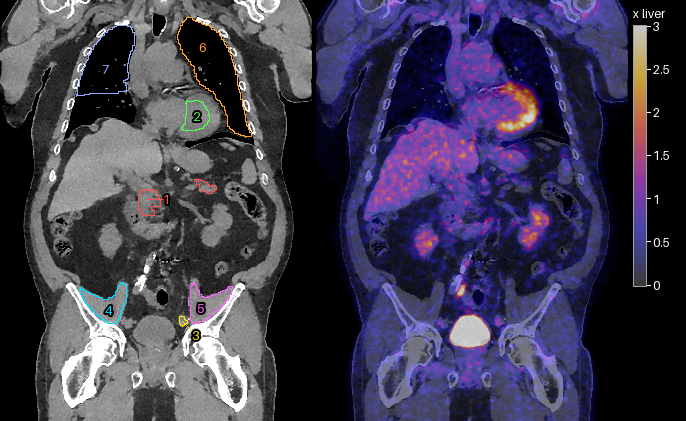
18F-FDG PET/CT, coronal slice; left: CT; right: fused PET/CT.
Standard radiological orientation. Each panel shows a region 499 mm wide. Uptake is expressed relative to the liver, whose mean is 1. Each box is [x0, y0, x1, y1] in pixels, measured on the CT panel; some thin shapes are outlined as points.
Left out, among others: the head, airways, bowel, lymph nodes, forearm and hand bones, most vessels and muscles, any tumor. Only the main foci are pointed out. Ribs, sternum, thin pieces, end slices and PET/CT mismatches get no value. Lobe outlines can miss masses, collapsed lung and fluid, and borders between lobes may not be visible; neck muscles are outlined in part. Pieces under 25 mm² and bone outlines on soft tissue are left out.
The plane lies in the middle of the trunk.
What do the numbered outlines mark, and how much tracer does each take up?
1: pancreas, mean uptake 0.7 times the liver's
2: left ventricle, mean uptake 1.6 times the liver's
3: left iliac vein
4: right iliopsoas, mean uptake 0.2 times the liver's
5: left iliopsoas, mean uptake 0.3 times the liver's
6: left upper lobe, mean uptake 0.2 times the liver's
7: right upper lobe, mean uptake 0.2 times the liver's
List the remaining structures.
Urinary bladder: [133, 315, 174, 343]; peak above 3 times the liver's mean, the top of the scale
Left kidney: [202, 204, 231, 245]; mean uptake 1.5 times the liver's
Right kidney: [99, 225, 120, 255]; mean uptake 1.6 times the liver's
Liver: [48, 117, 162, 219]; here 1.1 times the whole liver's mean
Left lower lobe: outline 218,132 230,132 231,134 241,137 251,137 251,141 241,140 235,136 220,135 211,136 204,140 198,140 193,144 186,144 186,141 196,141 203,137 217,134
Right lower lobe: outline 85,119 93,119 89,123 81,123 75,125 69,131 68,135 65,136 67,126 71,126 and [112, 114, 134, 121]
Right middle lobe: [68, 91, 134, 125]; mean uptake 0.2 times the liver's
Spleen: [243, 160, 256, 183] and [224, 144, 232, 148]
Stomach: [171, 149, 211, 171]; mean uptake 0.8 times the liver's
Right thyroid lobe: [147, 6, 151, 15]
Myocardium: outline 188,90 201,90 209,95 215,102 219,114 217,128 209,134 195,139 185,138 179,134 179,131 203,129 210,120 210,114 203,101 186,99; mean uptake 1.6 times the liver's
Left atrium: [147, 97, 185, 128]; mean uptake 0.9 times the liver's
Right atrium: [149, 122, 156, 125]
Aorta: [144, 44, 176, 73]; mean uptake 0.8 times the liver's
Left common iliac artery: [160, 266, 166, 275]
Left iliac artery: [166, 279, 170, 284] and [185, 316, 189, 319]
Right iliac artery: outline 154,251 156,251 156,254 145,275 142,289 135,295 132,293 133,287 144,273 147,256 and [122, 317, 126, 323]; mean uptake 0.8 times the liver's
Right iliac vein: [124, 320, 131, 328]
Inferior vena cava: [141, 122, 158, 145]; mean uptake 0.8 times the liver's
Portal and splenic vein: [114, 170, 151, 189] and [185, 184, 195, 189]; mean uptake 0.9 times the liver's
Pulmonary artery: [157, 62, 182, 81]; mean uptake 0.9 times the liver's
Left gluteus medius: [232, 297, 258, 346]; mean uptake 0.3 times the liver's
Right gluteus medius: [49, 300, 69, 358]; mean uptake 0.4 times the liver's
Left gluteus minimus: [224, 302, 240, 348]; mean uptake 0.3 times the liver's
Right gluteus minimus: [68, 295, 83, 339]; mean uptake 0.3 times the liver's
Left ilium and acetabulum: outline 236,284 242,284 244,286 243,289 232,302 228,313 221,322 217,336 213,338 204,336 195,344 190,343 188,353 184,355 182,337 187,329 191,325 202,324 216,314 229,299; mean uptake 0.4 times the liver's
Left inferior pubic (ischiopubic) ramus: [165, 370, 174, 386]; mean uptake 0.3 times the liver's
Right ilium and acetabulum: outline 68,282 75,286 84,304 99,320 107,324 116,325 120,329 125,336 125,344 121,355 117,344 110,343 104,339 91,339 90,327 80,313 76,300 66,288; mean uptake 0.4 times the liver's
Right inferior pubic (ischiopubic) ramus: [131, 370, 141, 386]; mean uptake 0.4 times the liver's
Left femur: [193, 336, 246, 411]; mean uptake 0.2 times the liver's
Right femur: [62, 336, 115, 408]; mean uptake 0.2 times the liver's
Left humerus: [257, 0, 279, 13]; mean uptake 0.3 times the liver's
Right humerus: [41, 0, 69, 13]; mean uptake 0.2 times the liver's
Left scapula: [236, 0, 263, 20]; mean uptake 0.5 times the liver's
Right scapula: [68, 0, 88, 15]
Right ribs: [115, 20, 128, 25] and [96, 29, 104, 36] and [83, 47, 91, 55] and [77, 64, 83, 70] and [72, 79, 79, 88] and [66, 99, 73, 109] and [62, 120, 67, 131] and [54, 144, 59, 154] and [49, 170, 54, 180]
Left ribs: [196, 17, 209, 24] and [218, 30, 227, 36] and [229, 47, 235, 55] and [235, 64, 241, 73] and [238, 81, 245, 89] and [243, 100, 248, 110] and [249, 121, 254, 134] and [256, 149, 262, 158] and [261, 174, 266, 184]
On PET there is increased uptake at [216, 232, 219, 234], [219, 215, 223, 219] and [221, 222, 223, 224], in or next to the left kidney (highest among them: peak uptake 2.5 times the liver's mean). Increased uptake in or close to the right kidney lies at [112, 242, 115, 244]; peak uptake 2.5 times the liver's mean.
There is increased uptake outside the named organs at [141, 285, 148, 295] (peak above 3 times the liver's mean, the top of the scale).